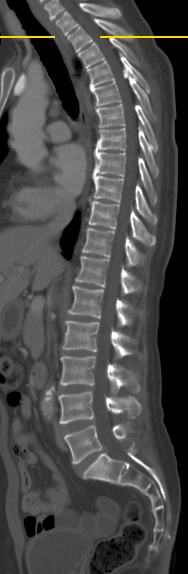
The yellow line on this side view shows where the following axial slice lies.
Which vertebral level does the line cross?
The line runs through the body of T2.
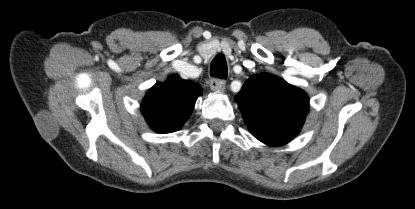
CT, axial slice, soft-tissue window.
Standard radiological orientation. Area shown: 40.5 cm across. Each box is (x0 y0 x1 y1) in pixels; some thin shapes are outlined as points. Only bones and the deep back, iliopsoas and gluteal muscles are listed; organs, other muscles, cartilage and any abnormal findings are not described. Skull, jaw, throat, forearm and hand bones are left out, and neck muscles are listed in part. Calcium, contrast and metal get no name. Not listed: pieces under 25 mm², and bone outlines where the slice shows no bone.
Structures:
T2 vertebra: (203 94 233 119) and (213 143 219 161)
Part of T3: (186 125 211 145) and (223 126 248 149)
Left 1st rib: (284 77 306 85)
Left 2nd rib: (310 94 325 110)
Left 3rd rib: (286 132 311 150) and (240 129 263 146)
Right 1st rib: (139 80 154 88)
Right 2nd rib: (124 97 137 113) and (195 100 200 107)
Right 3rd rib: (143 131 186 142)
Left clavicle: (251 44 273 63)
Right clavicle: (160 44 181 61)
Right humerus: (73 72 95 93)
Left scapula: outline 355,102 361,106 345,122 330,153 336,167 323,173 322,165 317,163 297,168 287,175 288,168 321,155 337,133 341,108
Right scapula: outline 94,88 100,92 109,128 143,158 149,173 136,164 122,146 104,136 99,136 95,142 97,158 88,156 85,129 91,117 76,103 76,96
Left deep back muscles: (221 142 245 164)
Right deep back muscles: (183 139 211 161)